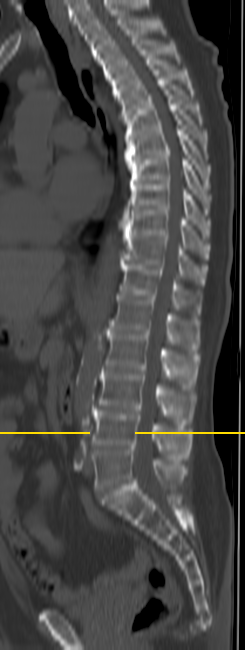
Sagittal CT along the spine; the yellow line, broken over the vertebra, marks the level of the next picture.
The line crosses the L4 vertebral body.
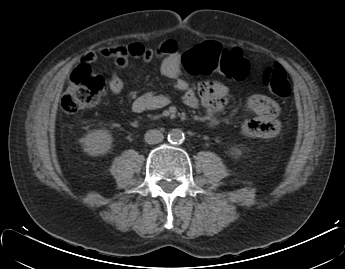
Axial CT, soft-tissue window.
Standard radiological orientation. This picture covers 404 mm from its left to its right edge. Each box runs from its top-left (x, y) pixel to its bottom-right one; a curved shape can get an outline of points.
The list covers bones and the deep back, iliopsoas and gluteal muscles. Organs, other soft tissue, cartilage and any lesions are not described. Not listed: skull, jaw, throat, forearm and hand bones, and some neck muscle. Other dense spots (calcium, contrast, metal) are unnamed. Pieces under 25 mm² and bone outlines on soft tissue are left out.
On this slice:
L4: outline (162, 145) (183, 150) (187, 154) (192, 181) (202, 190) (194, 195) (176, 195) (172, 199) (169, 228) (165, 226) (167, 205) (161, 195) (128, 192) (144, 182) (148, 156)
Left paraspinal muscles: (175, 197) to (233, 236)
Right paraspinal muscles: (104, 198) to (164, 235)
Left psoas muscle: (195, 152) to (224, 185)
Right psoas muscle: (112, 150) to (142, 187)